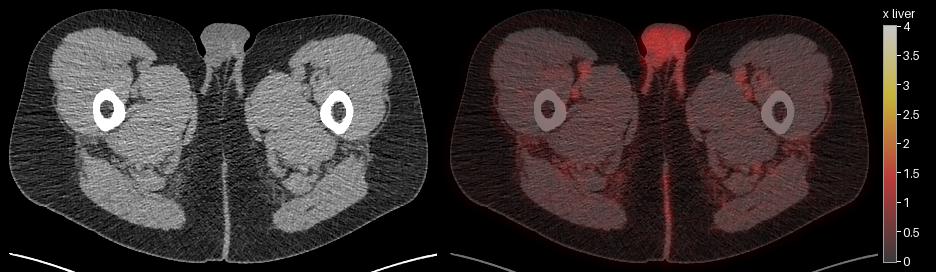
18F-FDG PET/CT, axial view; left: CT; right: fused PET/CT.
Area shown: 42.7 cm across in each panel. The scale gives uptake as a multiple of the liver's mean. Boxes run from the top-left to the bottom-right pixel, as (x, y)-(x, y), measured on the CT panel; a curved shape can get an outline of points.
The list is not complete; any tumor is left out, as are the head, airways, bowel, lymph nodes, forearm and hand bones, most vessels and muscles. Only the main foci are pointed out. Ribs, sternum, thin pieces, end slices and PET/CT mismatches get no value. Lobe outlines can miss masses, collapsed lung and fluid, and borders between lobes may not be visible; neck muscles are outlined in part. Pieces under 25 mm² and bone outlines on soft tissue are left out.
Level of the upper thighs, below the pelvic bones.
Left gluteus maximus (279, 155)-(364, 229): mean uptake 0.3 times the liver's. Right gluteus maximus (79, 156)-(181, 226): mean uptake 0.3 times the liver's. Left femur (320, 90)-(353, 134): mean uptake 0.2 times the liver's. Right femur, (93, 88)-(125, 131), mean uptake 0.2 times the liver's.